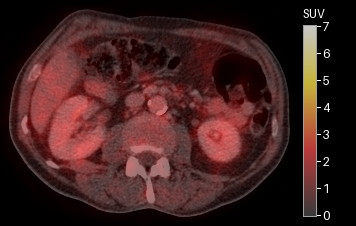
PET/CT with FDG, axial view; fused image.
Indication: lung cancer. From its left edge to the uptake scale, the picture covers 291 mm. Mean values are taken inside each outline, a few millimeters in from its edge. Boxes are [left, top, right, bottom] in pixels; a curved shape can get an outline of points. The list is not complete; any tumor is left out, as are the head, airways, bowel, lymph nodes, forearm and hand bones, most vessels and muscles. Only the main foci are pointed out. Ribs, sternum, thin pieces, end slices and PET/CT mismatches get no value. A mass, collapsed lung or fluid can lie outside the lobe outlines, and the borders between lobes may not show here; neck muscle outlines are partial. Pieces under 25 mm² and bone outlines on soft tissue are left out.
Abdominal level.
Structures:
- Left kidney: [198, 119, 240, 161]; mean SUV 2.0
- Right kidney: [49, 95, 105, 159]; mean SUV 2.0
- Liver: [30, 49, 77, 131]; mean SUV 1.6
- Aorta: [147, 95, 166, 113]; mean SUV 1.7
- IVC: [126, 92, 143, 107]
- Left paraspinal muscles: [157, 172, 217, 207]; mean SUV 0.8
- Right paraspinal muscles: [80, 172, 143, 205]; mean SUV 0.7
- Left psoas muscle: [178, 126, 189, 161]; mean SUV 0.6
- Right psoas muscle: [103, 125, 120, 161]; mean SUV 0.8
- Vertebrae (parts of two levels): [130, 145, 160, 153] and [126, 155, 137, 176] and [158, 157, 169, 176] and [132, 163, 145, 176] and [152, 165, 163, 175] and [146, 180, 152, 201]
- Right ribs: [29, 65, 39, 79] and [23, 115, 26, 131] and [46, 162, 57, 167]
- Left rib: [272, 119, 277, 134]